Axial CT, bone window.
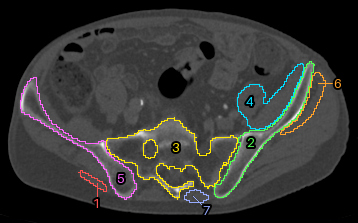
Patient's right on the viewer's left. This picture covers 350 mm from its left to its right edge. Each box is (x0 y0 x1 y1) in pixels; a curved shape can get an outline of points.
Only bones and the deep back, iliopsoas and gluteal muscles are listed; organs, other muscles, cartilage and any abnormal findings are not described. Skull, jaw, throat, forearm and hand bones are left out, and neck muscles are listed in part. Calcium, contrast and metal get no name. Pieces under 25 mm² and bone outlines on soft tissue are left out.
Pelvic level.
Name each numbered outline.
1: right gluteus maximus
2: left ilium
3: sacrum
4: left iliopsoas
5: right ilium
6: left gluteus minimus
7: left deep back muscles
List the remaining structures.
Right deep back muscles: (138 183 168 200)
Left gluteus maximus: outline 304,152 310,152 311,156 302,165 272,177 243,196 232,197 258,170
Left gluteus medius: outline 327,87 336,101 336,119 330,134 313,145 301,146 249,169 261,152 283,135 302,126 317,111
Right gluteus medius: outline 27,118 64,143 88,153 102,167 103,176 95,176 79,163 33,140 24,126
Right psoas: (97 78 126 116)
Right iliacus: (50 110 105 139)